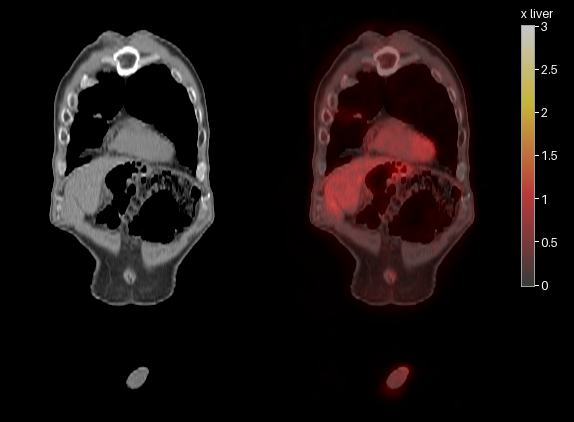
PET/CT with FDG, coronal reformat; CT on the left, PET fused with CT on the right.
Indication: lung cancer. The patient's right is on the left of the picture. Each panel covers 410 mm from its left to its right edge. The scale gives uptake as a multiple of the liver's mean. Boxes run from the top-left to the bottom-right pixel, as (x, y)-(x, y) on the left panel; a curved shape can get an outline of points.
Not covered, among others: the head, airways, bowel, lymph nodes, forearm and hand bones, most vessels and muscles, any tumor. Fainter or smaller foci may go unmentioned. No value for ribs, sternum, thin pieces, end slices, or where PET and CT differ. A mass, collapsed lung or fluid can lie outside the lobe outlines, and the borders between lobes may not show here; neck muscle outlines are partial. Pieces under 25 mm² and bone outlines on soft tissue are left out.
The plane lies in the front part of the trunk.
| Structure | Location | Uptake |
|---|---|---|
| liver | (64, 156)-(127, 221) | here 0.9 times the whole liver's mean |
| right lower lobe | (67, 153)-(88, 171) | - |
| right middle lobe | (68, 113)-(114, 152) | mean uptake 0.2 times the liver's |
| left upper lobe | (125, 66)-(196, 171) | mean uptake 0.2 times the liver's |
| right upper lobe | (78, 75)-(124, 115) | mean uptake 0.2 times the liver's |
| stomach | (102, 159)-(150, 196) | mean uptake 0.6 times the liver's |
| myocardium | (157, 138)-(175, 162) | - |
| left ventricle | (163, 147)-(169, 155) | - |
| right ventricle | (113, 119)-(161, 162) | mean uptake 0.7 times the liver's |
| sternum | (114, 47)-(139, 77) | - |
| right ribs | (68, 94)-(77, 108) and (62, 109)-(70, 121) and (59, 128)-(67, 140) | - |
| left ribs | (172, 72)-(180, 80) and (188, 91)-(194, 99) and (195, 109)-(200, 121) and (198, 134)-(205, 143) | - |